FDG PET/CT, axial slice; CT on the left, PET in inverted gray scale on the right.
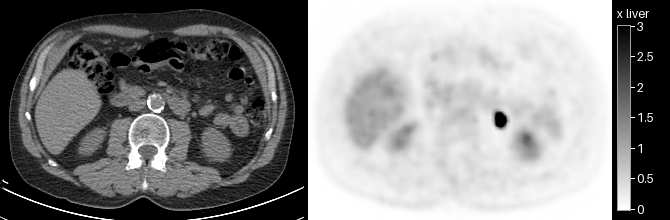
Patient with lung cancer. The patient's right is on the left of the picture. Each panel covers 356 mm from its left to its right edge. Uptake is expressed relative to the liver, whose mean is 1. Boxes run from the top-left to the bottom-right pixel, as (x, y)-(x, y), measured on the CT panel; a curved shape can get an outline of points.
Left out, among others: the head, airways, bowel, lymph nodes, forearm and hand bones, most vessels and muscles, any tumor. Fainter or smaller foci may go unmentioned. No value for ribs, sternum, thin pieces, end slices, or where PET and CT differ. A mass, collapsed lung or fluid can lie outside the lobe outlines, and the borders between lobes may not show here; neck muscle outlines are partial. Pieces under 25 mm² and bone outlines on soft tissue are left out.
The slice passes through the abdomen.
[{"structure": "left kidney", "location": "(201, 127)-(230, 160)", "uptake": "mean uptake 1.3 times the liver's"}, {"structure": "right kidney", "location": "(79, 127)-(106, 155)", "uptake": "mean uptake 1.3 times the liver's"}, {"structure": "liver", "location": "(35, 68)-(101, 153)", "uptake": "mean uptake on this slice 1.0 times the whole liver's mean"}, {"structure": "aorta", "location": "(147, 94)-(164, 111)", "uptake": "mean uptake 0.6 times the liver's"}, {"structure": "inferior vena cava", "location": "(129, 99)-(144, 111)"}, {"structure": "left deep back muscles", "location": "(152, 166)-(205, 195)", "uptake": "mean uptake 0.3 times the liver's"}, {"structure": "right deep back muscles", "location": "(83, 164)-(140, 194)", "uptake": "mean uptake 0.3 times the liver's"}, {"structure": "left psoas", "location": "(170, 120)-(188, 158)", "uptake": "mean uptake 0.2 times the liver's"}, {"structure": "right psoas", "location": "(108, 120)-(127, 154)", "uptake": "mean uptake 0.3 times the liver's"}, {"structure": "vertebrae (parts of two levels)", "location": "(126, 114)-(168, 171) and (134, 159)-(140, 167) and (152, 160)-(158, 168)", "uptake": "mean uptake 0.5 times the liver's"}, {"structure": "right ribs", "location": "(29, 80)-(33, 88) and (49, 161)-(55, 165)"}, {"structure": "left rib", "location": "(266, 130)-(271, 137)"}]
There is increased uptake at (187, 112)-(198, 127) (peak over 3 x liver, where the scale ends).